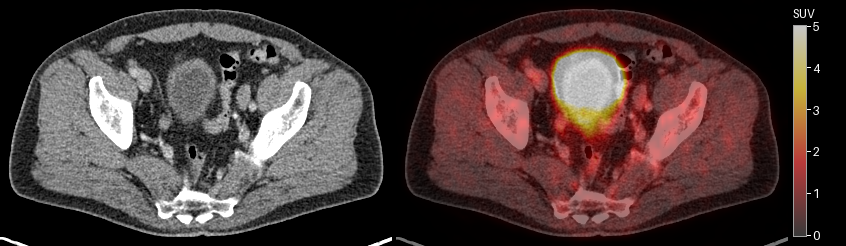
PET/CT with FDG, axial view; CT on the left, PET fused with CT on the right.
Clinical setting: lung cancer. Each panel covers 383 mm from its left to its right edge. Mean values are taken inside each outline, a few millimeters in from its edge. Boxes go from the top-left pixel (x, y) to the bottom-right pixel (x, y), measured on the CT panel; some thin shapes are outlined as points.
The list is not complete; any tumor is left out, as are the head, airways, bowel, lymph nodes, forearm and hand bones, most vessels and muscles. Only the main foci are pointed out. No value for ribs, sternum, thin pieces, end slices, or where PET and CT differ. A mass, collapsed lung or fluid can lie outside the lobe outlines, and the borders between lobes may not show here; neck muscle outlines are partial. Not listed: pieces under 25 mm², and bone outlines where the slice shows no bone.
The slice passes through the pelvis.
| Structure | Location | Uptake |
|---|---|---|
| urinary bladder | (167, 59) to (215, 104) | peak above SUV 5, the top of the scale |
| left iliac artery | (248, 100) to (255, 110) | - |
| right iliac artery | (128, 66) to (137, 76) | - |
| left iliac vein | (236, 83) to (249, 109) | - |
| right iliac vein | (136, 70) to (151, 92) | SUVmean 1.3 |
| left gluteus maximus | outline (345, 165) (348, 165) (348, 179) (334, 189) (281, 202) (251, 219) (236, 216) (239, 203) (261, 188) (279, 180) (312, 176) | SUVmean 0.5 |
| right gluteus maximus | (36, 150) to (157, 222) | SUVmean 0.5 |
| left gluteus medius | (273, 80) to (357, 173) | SUVmean 0.8 |
| right gluteus medius | (39, 76) to (86, 159) | SUVmean 0.8 |
| left gluteus minimus | outline (322, 82) (334, 85) (323, 121) (311, 136) (290, 147) (290, 139) (312, 113) (313, 96) | SUVmean 0.8 |
| right gluteus minimus | outline (70, 73) (80, 76) (84, 109) (109, 144) (85, 135) (71, 118) (65, 98) | SUVmean 0.9 |
| left iliopsoas | (258, 60) to (314, 109) | SUVmean 0.8 |
| right iliopsoas | (82, 56) to (134, 99) | SUVmean 0.8 |
| left ilium | (252, 82) to (311, 164) | SUVmean 1.3 |
| right ilium | (90, 77) to (132, 149) | SUVmean 1.3 |
| sacrum | (156, 188) to (237, 224) | SUVmean 0.9 |
Increased uptake in or close to the urinary bladder lies at (157, 51) to (228, 111); peak above SUV 5, the top of the scale.
Further areas of uptake in the abdomen or pelvis: (182, 116) to (192, 123); peak SUV 4.2 in this picture.